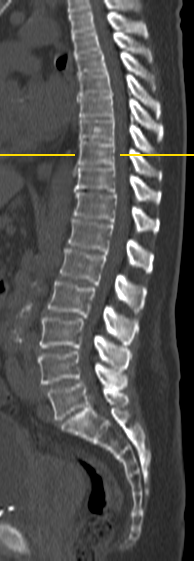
The yellow line on this side view shows where the following axial slice lies.
The line crosses the T9 vertebral body.
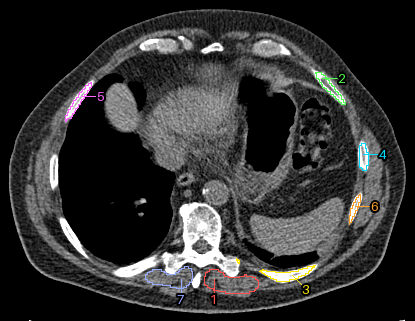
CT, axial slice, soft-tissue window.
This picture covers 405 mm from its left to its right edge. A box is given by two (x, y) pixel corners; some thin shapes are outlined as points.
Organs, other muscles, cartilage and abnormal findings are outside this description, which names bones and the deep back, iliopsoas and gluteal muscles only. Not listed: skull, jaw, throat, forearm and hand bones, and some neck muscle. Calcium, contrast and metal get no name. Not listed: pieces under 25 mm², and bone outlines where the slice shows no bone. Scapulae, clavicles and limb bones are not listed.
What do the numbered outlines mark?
1: left deep back muscles
2: left 6th rib
3: left 9th rib
4: left 7th rib
5: right 6th rib
6: left 8th rib
7: right deep back muscles
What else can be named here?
Part of T8: (193, 273)-(199, 287)
T9 vertebra: (165, 204)-(238, 276)
Right 7th rib: (50, 155)-(57, 190)
Right 8th rib: (61, 220)-(87, 258)
Right 9th rib: (116, 257)-(158, 275) and (161, 252)-(169, 261)